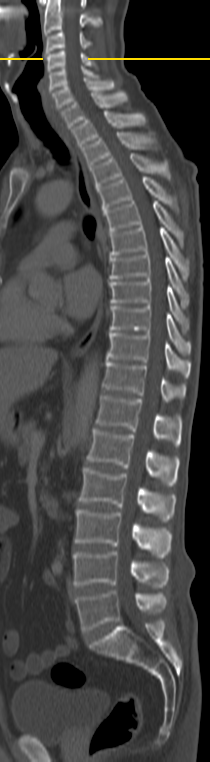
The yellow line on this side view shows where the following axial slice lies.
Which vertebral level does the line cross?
The slice is at C4.
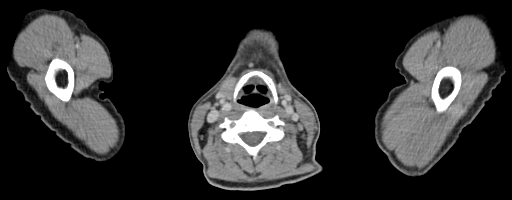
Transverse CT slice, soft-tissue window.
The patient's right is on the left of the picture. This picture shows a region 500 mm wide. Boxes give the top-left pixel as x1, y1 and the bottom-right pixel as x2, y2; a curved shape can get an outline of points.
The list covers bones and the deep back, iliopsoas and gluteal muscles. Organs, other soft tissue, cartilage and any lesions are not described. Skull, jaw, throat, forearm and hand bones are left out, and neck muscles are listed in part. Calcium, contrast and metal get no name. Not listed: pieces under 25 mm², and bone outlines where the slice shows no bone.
On this slice:
C4 vertebra: x1=220 y1=111 x2=283 y2=155
Left humerus: x1=432 y1=65 x2=460 y2=112
Right humerus: x1=45 y1=58 x2=73 y2=101